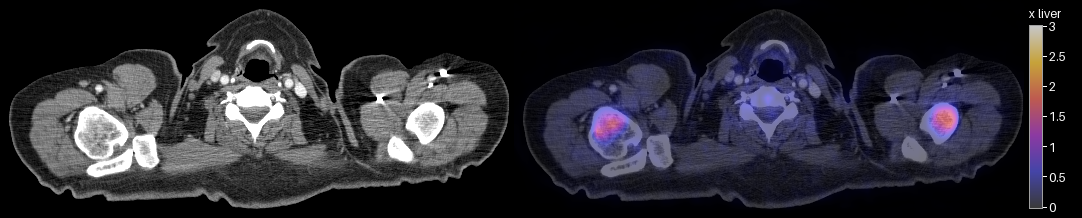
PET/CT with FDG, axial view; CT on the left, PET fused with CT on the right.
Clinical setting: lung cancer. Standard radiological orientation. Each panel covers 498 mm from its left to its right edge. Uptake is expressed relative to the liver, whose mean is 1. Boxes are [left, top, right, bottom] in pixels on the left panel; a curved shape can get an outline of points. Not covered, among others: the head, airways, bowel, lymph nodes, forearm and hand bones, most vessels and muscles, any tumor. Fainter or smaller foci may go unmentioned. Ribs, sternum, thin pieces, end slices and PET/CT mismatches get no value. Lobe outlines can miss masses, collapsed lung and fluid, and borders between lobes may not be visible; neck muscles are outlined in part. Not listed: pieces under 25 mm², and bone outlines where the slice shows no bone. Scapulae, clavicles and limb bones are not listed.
Level of the middle cervical spine.
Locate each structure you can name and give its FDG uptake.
[{"structure": "cervical vertebrae (parts of two levels)", "location": "[221, 87, 285, 106] and [227, 103, 237, 110] and [273, 103, 281, 107] and outline 272,108 276,110 281,108 283,113 277,118 267,119 255,138 247,129 245,122 238,118 230,119 226,115 226,111 232,113 237,110 247,122 255,125", "uptake": "mean uptake 0.4 times the liver's"}]
There is a focus of increased uptake in the left arm or shoulder (peak uptake 1.8 times the liver's mean), at [422, 110, 441, 128]. A focus of increased uptake lies in the right arm or shoulder, at [82, 118, 104, 134]; peak uptake 1.6 times the liver's mean.